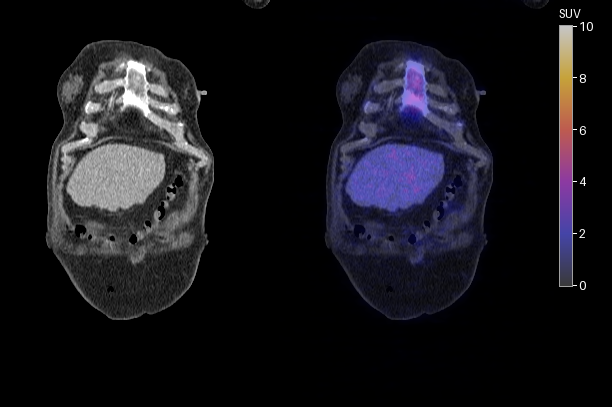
18F-FDG PET/CT, coronal reformat; CT on the left, PET fused with CT on the right.
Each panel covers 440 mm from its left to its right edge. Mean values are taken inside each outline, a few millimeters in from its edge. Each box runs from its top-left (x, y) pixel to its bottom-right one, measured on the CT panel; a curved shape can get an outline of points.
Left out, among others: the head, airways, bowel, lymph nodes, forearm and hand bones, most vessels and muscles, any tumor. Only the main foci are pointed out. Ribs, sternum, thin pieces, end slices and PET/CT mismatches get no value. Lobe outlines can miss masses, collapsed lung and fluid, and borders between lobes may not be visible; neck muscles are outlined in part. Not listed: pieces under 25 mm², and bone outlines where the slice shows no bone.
The plane lies in the front part of the trunk.
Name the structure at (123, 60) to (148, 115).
Sternum.
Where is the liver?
At (66, 144) to (164, 211).
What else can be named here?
Right rib: (86, 107) to (87, 112)